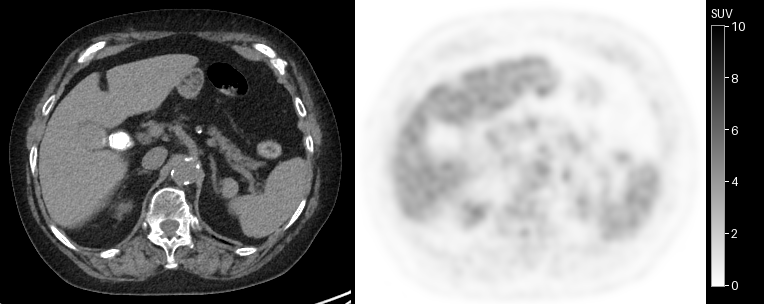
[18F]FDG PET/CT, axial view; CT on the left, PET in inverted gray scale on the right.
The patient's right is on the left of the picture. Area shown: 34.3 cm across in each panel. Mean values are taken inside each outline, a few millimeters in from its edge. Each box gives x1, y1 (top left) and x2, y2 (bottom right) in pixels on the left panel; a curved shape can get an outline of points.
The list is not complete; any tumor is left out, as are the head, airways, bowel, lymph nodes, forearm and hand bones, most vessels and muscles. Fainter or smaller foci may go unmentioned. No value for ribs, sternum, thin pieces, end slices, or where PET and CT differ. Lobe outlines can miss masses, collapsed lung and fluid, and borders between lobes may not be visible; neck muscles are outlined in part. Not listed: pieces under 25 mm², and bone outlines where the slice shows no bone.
Abdominal level.
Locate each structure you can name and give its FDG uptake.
The left adrenal gland is at x1=209 y1=156 x2=217 y2=190. Right adrenal gland: x1=138 y1=168 x2=148 y2=173. The gallbladder is at x1=81 y1=122 x2=105 y2=147, SUVmean 0.7. Right kidney at x1=114 y1=201 x2=133 y2=218. Liver x1=38 y1=54 x2=197 y2=226: SUVmean 3.0. The pancreas is at outline 211,127 216,127 241,154 256,162 256,166 243,169 239,163 224,157 220,145 212,140 209,133, SUVmean 1.7. Spleen x1=223 y1=158 x2=308 y2=237: SUVmean 2.6. Stomach, x1=177 y1=68 x2=203 y2=98, SUVmean 2.7. Aorta, x1=171 y1=158 x2=199 y2=183, SUVmean 2.8. Inferior vena cava x1=141 y1=147 x2=167 y2=169: SUVmean 1.9. The portal and splenic vein is at x1=149 y1=124 x2=163 y2=137 and x1=232 y1=165 x2=251 y2=181 and x1=206 y1=139 x2=214 y2=146. Left deep back muscles x1=177 y1=242 x2=238 y2=273: SUVmean 0.8. Right deep back muscles x1=98 y1=243 x2=163 y2=275: SUVmean 0.9. The vertebrae (parts of two levels) are at x1=147 y1=188 x2=191 y2=247 and outline 149,237 169,241 173,238 183,238 187,240 187,243 174,249 172,253 174,266 168,267 165,250 152,242, SUVmean 2.2. Right ribs at x1=42 y1=96 x2=53 y2=114 and x1=29 y1=147 x2=35 y2=172 and x1=52 y1=228 x2=74 y2=249 and x1=101 y1=250 x2=117 y2=257. Left ribs at x1=296 y1=99 x2=305 y2=116 and x1=307 y1=137 x2=312 y2=152 and x1=286 y1=202 x2=304 y2=227 and x1=192 y1=218 x2=197 y2=226 and x1=235 y1=248 x2=254 y2=255.